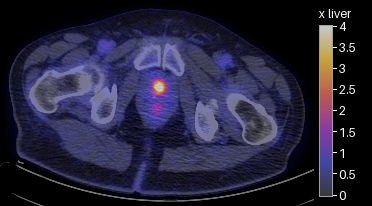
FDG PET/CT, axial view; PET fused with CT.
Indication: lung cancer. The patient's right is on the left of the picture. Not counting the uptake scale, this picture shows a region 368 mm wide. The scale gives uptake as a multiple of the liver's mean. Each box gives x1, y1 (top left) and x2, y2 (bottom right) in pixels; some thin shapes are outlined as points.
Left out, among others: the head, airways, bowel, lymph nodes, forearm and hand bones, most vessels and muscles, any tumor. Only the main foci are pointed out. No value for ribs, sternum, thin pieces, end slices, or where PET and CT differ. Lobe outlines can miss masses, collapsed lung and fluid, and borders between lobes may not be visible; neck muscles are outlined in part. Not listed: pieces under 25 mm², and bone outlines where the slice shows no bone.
Pelvis.
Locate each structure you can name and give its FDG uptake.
Left femoral artery: x1=225 y1=56 x2=229 y2=61. The right femoral artery is at x1=99 y1=40 x2=105 y2=47. Left gluteus maximus x1=163 y1=145 x2=255 y2=171: about 0.3 x liver. The right gluteus maximus is at x1=49 y1=120 x2=129 y2=169, about 0.3 x liver. Left iliopsoas muscle, x1=236 y1=71 x2=257 y2=94, about 0.3 x liver. Right iliopsoas muscle x1=64 y1=48 x2=88 y2=62: about 0.4 x liver. The left ischium is at x1=195 y1=102 x2=217 y2=140, about 0.3 x liver. The left pubis is at x1=163 y1=43 x2=183 y2=75, about 0.5 x liver. The right ischium is at x1=90 y1=85 x2=116 y2=123, about 0.3 x liver. The right pubis is at x1=134 y1=42 x2=159 y2=69, about 0.6 x liver. Left femur, x1=224 y1=92 x2=276 y2=144, about 0.1 x liver. Right femur, x1=29 y1=63 x2=104 y2=112, about 0.2 x liver.
There is also increased uptake at x1=153 y1=80 x2=165 y2=93 (peak above the display maximum of 4 x liver).